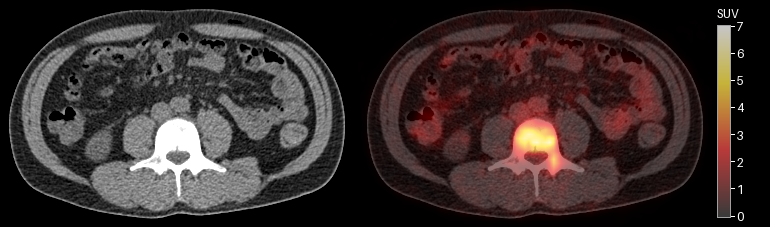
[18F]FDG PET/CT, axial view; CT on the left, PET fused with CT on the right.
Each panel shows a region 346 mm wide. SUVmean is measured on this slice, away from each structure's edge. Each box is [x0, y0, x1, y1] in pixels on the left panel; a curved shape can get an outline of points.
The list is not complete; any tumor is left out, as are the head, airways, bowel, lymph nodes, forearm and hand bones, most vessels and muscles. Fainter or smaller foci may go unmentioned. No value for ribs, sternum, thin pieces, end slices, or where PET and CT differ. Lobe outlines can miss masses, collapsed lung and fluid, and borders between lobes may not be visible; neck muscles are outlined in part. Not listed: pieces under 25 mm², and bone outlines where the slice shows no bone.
Abdomen.
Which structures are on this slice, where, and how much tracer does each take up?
Anatomy and uptake:
Right kidney: [88, 132, 110, 157]
Aorta: [173, 96, 189, 109]
IVC: [151, 103, 170, 119]; mean SUV 1.5
Left paraspinal muscles: [183, 170, 256, 205]; mean SUV 0.5
Right paraspinal muscles: [99, 170, 175, 208]; mean SUV 0.5
Left psoas muscle: [197, 112, 230, 156]; mean SUV 0.5
Right psoas muscle: [123, 116, 155, 156]; mean SUV 0.5
Vertebra: outline 172,120 191,123 196,129 202,156 219,164 225,171 201,168 194,173 190,167 184,167 179,174 178,188 177,175 167,165 160,173 151,167 131,170 132,166 154,154 158,129; mean SUV 4.2